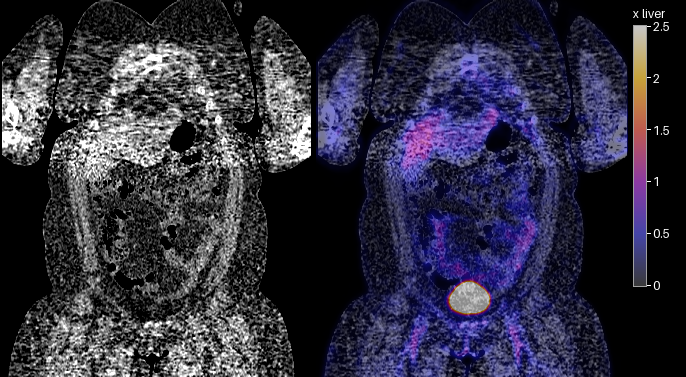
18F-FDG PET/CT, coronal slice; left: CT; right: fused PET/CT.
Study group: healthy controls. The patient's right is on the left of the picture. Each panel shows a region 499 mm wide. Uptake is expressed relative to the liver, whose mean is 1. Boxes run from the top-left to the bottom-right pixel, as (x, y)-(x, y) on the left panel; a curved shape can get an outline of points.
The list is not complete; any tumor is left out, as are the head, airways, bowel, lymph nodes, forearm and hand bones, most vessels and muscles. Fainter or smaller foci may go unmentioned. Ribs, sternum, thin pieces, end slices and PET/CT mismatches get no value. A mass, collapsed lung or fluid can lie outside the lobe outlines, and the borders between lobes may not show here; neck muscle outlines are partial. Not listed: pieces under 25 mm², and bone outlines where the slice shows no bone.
The plane lies in the front part of the trunk.
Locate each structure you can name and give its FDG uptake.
Outlined structures:
- Gallbladder: (99, 172)-(108, 181)
- Liver: (83, 109)-(183, 182); mean uptake on this slice 0.7 times the whole liver's mean
- Right middle lobe: (119, 100)-(121, 103)
- Stomach: (166, 119)-(197, 154); mean uptake 0.1 times the liver's
- Left femoral artery: (196, 312)-(199, 320)
- Left femoral vein: (190, 315)-(193, 323)
- Left iliopsoas: (211, 292)-(215, 314)
- Left humerus: (296, 119)-(309, 144); mean uptake 0.2 times the liver's
- Right humerus: (5, 103)-(20, 144); mean uptake 0.4 times the liver's
- Sternum: (143, 54)-(161, 72)
- Right ribs: (107, 104)-(109, 108) and (91, 120)-(97, 127)
- Left ribs: (190, 72)-(194, 77) and (197, 87)-(203, 93) and (205, 103)-(211, 108) and (214, 116)-(219, 122) and (221, 136)-(225, 144)
There is also increased uptake at (133, 282)-(173, 313) (peak over 2.5 x liver, where the scale ends).